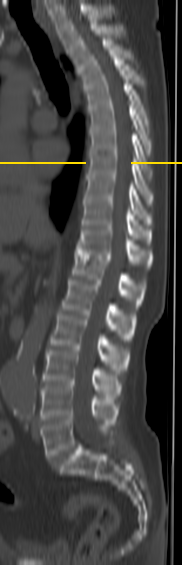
Sagittal CT along the spine; the yellow line, broken over the vertebra, marks the level of the next picture.
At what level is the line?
The line crosses the T8 vertebral body.
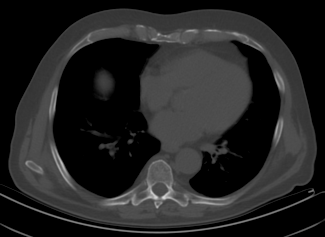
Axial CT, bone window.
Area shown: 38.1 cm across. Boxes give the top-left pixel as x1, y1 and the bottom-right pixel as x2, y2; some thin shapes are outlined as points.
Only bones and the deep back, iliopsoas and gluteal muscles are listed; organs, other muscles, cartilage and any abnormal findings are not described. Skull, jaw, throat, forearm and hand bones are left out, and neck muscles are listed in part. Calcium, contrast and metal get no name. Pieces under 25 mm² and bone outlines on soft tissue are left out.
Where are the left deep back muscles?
At x1=162 y1=202 x2=199 y2=215.
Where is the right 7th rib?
Outline 51,144 53,144 74,189 65,180 59,170 52,153.
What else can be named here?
Right 5th rib: x1=68 y1=41 x2=84 y2=55
Right 8th rib: x1=103 y1=190 x2=136 y2=205
Left 8th rib: x1=184 y1=194 x2=236 y2=205
Left 5th rib: x1=244 y1=37 x2=263 y2=50
Part of T7: x1=154 y1=200 x2=162 y2=207
Right scapula: x1=26 y1=161 x2=42 y2=173
Right 6th rib: x1=49 y1=88 x2=56 y2=119
Left 7th rib: x1=273 y1=117 x2=282 y2=146
Right deep back muscles: x1=123 y1=201 x2=153 y2=214
Sternum: x1=150 y1=31 x2=181 y2=41
T8 vertebra: outline 157,160 162,160 170,167 171,188 187,201 185,206 170,198 149,197 136,205 132,203 136,195 148,187 148,168
Left 6th rib: x1=274 y1=71 x2=283 y2=93